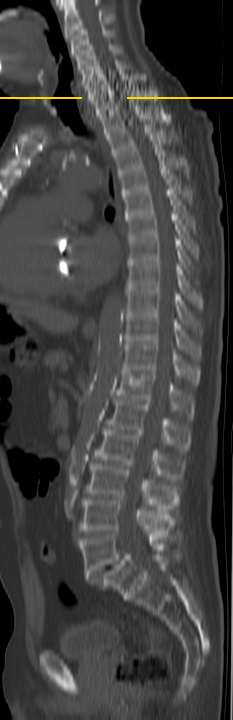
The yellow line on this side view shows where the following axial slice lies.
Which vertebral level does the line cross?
The slice is at C7.
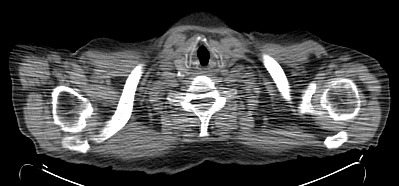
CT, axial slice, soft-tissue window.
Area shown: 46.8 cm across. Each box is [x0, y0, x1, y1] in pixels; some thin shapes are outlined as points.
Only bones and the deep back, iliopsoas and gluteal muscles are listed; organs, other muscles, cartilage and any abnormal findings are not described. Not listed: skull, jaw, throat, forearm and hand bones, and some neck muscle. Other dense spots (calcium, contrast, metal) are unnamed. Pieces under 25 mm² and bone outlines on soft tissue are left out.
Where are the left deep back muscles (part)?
At [211, 110, 235, 134].
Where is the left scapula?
At [298, 84, 328, 117] and [325, 131, 346, 147].
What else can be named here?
Right scapula: [64, 133, 88, 151]
Right humerus: [52, 86, 91, 133]
Left humerus: [321, 79, 360, 121]
Right deep back muscles (part): [172, 113, 196, 135]
Part of C6: [194, 76, 208, 81]
Left clavicle: outline 264,56 270,57 281,69 288,85 289,100 280,91 266,65
C7 vertebra: outline 207,80 217,91 233,89 235,93 227,97 223,106 211,114 206,134 200,135 201,120 195,111 186,110 168,100 168,96 181,93 185,95 192,83
Right clavicle: outline 138,66 140,73 126,121 110,135 96,139 92,135 92,129 103,126 115,114 126,83